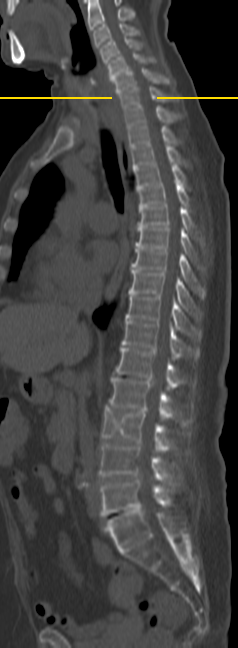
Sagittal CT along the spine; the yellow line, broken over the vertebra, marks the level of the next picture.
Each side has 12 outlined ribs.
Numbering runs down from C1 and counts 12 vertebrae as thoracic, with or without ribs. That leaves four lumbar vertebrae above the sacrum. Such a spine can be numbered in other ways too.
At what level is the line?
The slice is at C7.
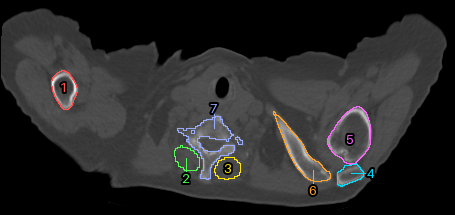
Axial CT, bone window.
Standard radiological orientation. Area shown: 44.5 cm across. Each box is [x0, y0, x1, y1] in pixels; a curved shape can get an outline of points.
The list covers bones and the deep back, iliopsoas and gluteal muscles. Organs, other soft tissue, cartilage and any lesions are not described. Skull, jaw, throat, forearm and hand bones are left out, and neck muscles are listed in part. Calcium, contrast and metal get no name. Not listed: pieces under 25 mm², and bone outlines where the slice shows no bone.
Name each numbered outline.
1: right humerus
2: right deep back muscles (part)
3: left deep back muscles (part)
4: left scapula
5: left humerus
6: left clavicle
7: C7 vertebra